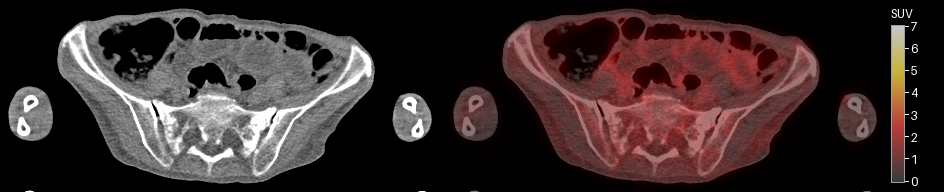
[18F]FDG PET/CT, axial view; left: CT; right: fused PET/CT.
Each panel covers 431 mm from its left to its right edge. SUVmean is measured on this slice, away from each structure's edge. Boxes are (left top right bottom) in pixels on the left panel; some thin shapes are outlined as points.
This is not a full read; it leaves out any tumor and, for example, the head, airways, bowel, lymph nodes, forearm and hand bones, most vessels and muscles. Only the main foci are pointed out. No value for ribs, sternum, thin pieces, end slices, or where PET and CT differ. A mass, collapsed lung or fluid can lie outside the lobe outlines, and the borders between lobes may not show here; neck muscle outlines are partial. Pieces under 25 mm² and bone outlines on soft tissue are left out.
Pelvis.
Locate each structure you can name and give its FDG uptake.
Right iliac artery at (169 79 178 85). Left iliac vein: (248 91 265 104). Right iliac vein at (171 85 182 96). The left deep back muscles are at (215 159 245 178), SUVmean 0.9. Right deep back muscles (175 154 204 175): SUVmean 0.9. Left gluteus maximus at (277 148 301 169). The right gluteus maximus is at (118 133 151 162), SUVmean 0.7. Left gluteus medius outline 359,83 364,90 358,98 346,102 317,125 298,149 285,150 283,145 289,133 306,113 329,97: SUVmean 0.7. Right gluteus medius outline 65,63 77,66 124,106 136,126 136,136 120,129 102,103 66,75 63,70: SUVmean 0.7. Left iliopsoas, (263 74 338 105), SUVmean 0.8. The right iliopsoas is at (105 65 173 98), SUVmean 1.0. Left ilium outline 352,45 367,54 370,75 363,75 344,89 317,99 293,120 268,169 259,175 252,173 255,150 268,135 277,111 305,105 333,85 348,64: SUVmean 1.2. The right ilium is at outline 80,25 84,26 87,49 97,67 126,93 150,100 168,166 163,166 143,144 128,103 107,84 86,72 75,59 69,43 63,41 66,34, SUVmean 1.2. The sacrum is at (157 94 273 156) and outline 192,145 196,145 199,151 209,157 218,156 228,148 230,148 233,156 223,156 217,159 209,169 208,163 201,156 196,153 188,153, SUVmean 1.4.